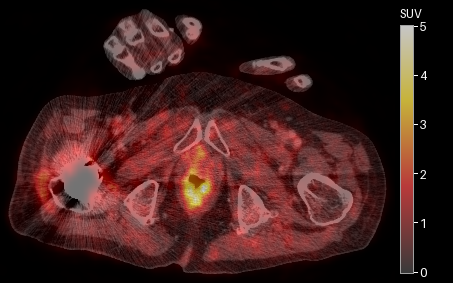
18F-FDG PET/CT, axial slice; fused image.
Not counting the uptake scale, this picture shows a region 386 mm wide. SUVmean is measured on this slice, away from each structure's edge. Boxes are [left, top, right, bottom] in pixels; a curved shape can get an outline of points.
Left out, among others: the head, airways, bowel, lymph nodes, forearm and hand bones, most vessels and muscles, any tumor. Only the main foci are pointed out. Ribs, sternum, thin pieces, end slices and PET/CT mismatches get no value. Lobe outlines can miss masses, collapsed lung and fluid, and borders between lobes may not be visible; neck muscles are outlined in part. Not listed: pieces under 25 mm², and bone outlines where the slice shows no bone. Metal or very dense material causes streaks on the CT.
Pelvis.
| Structure | Location | Uptake |
|---|---|---|
| left gluteus maximus | [206, 229, 336, 261] | mean SUV 1.1 |
| right gluteus maximus | [64, 219, 171, 253] | mean SUV 0.9 |
| left iliopsoas muscle | [301, 148, 325, 170] | mean SUV 0.8 |
| right iliopsoas muscle | [91, 132, 99, 141] | - |
| left ischium | [237, 185, 271, 233] | mean SUV 1.1 |
| left pubis | [204, 119, 228, 159] | mean SUV 1.2 |
| right pelvic bone | [124, 180, 157, 224] | mean SUV 1.1 |
| right pubis | [174, 119, 200, 154] | mean SUV 1.1 |
| left femur | [297, 172, 352, 225] | mean SUV 0.7 |
| right femur | [47, 158, 101, 213] | mean SUV 0.4 |
There is increased uptake outside the named organs at [188, 187, 198, 202] (SUV up to 4.6 here).